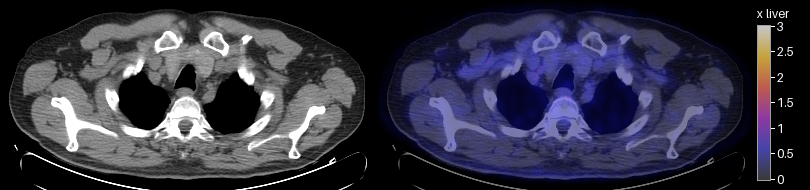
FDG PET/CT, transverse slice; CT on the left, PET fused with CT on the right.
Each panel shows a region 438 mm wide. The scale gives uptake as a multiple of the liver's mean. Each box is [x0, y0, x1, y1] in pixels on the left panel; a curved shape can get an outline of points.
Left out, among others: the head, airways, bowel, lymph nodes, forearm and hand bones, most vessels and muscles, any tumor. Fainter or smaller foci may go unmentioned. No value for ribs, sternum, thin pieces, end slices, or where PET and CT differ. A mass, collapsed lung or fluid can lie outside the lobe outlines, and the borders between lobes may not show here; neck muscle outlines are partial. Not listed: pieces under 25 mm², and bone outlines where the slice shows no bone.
Level of the thoracic inlet.
Structures:
- Left upper lobe: [205, 74, 259, 134]; mean uptake 0.3 times the liver's
- Right upper lobe: [120, 73, 169, 128]; mean uptake 0.3 times the liver's
- Left thyroid lobe: [190, 46, 213, 76]; mean uptake 0.6 times the liver's
- Right thyroid lobe: [166, 48, 189, 79]
- Left deep back muscles: [188, 138, 214, 157]; mean uptake 0.2 times the liver's
- Right deep back muscles: [153, 137, 179, 155]; mean uptake 0.3 times the liver's
- Left clavicle: [203, 31, 229, 55]; mean uptake 0.3 times the liver's
- Right clavicle: [152, 31, 181, 52]; mean uptake 0.5 times the liver's
- Left scapula: outline 311,106 322,106 324,112 310,119 299,138 296,144 298,157 289,155 293,144 289,136 272,137 249,147 253,141 296,128
- Right scapula: outline 59,96 65,96 70,101 80,118 110,132 90,127 81,128 76,134 76,149 69,150 65,116 52,104 52,99; mean uptake 0.4 times the liver's
- Vertebrae (parts of two levels): [170, 97, 199, 117] and [155, 120, 179, 139] and [189, 120, 212, 140]; mean uptake 0.5 times the liver's
- Right ribs: [124, 61, 142, 77] and [107, 91, 118, 110] and outline 168,114 169,118 166,124 155,133 152,132 147,136 136,136 125,131 125,128 152,130
- Left ribs: [239, 69, 252, 84] and [260, 92, 272, 107] and [201, 116, 211, 129] and [246, 117, 268, 135]